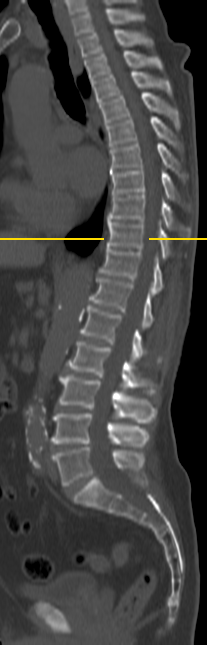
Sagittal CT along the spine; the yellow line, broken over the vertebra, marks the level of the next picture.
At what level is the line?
The line crosses the T10 vertebral body.
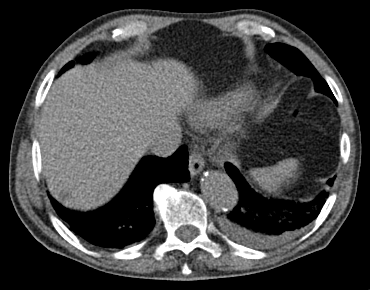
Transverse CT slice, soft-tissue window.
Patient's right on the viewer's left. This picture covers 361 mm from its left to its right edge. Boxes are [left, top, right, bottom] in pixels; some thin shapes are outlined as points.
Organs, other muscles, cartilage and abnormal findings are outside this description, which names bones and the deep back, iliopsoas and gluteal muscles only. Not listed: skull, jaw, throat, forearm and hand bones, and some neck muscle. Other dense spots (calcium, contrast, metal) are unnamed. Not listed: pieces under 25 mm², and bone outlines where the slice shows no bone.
The part of T9 is at [183, 264, 189, 274]. T10 vertebra at [153, 186, 220, 258]. Left 7th rib: [327, 78, 342, 101]. Left 8th rib at [341, 133, 348, 161]. The left 9th rib is at [300, 196, 334, 240]. Left 10th rib at [230, 241, 263, 257]. Right 7th rib: [35, 73, 52, 106]. The right 8th rib is at [33, 142, 40, 180]. Right 9th rib: outline 52,218 57,219 75,236 84,249 99,255 87,254 82,249 72,245 55,228. The right 10th rib is at [115, 243, 145, 258]. Left deep back muscles: [192, 253, 243, 271]. Right deep back muscles at [132, 253, 180, 271].